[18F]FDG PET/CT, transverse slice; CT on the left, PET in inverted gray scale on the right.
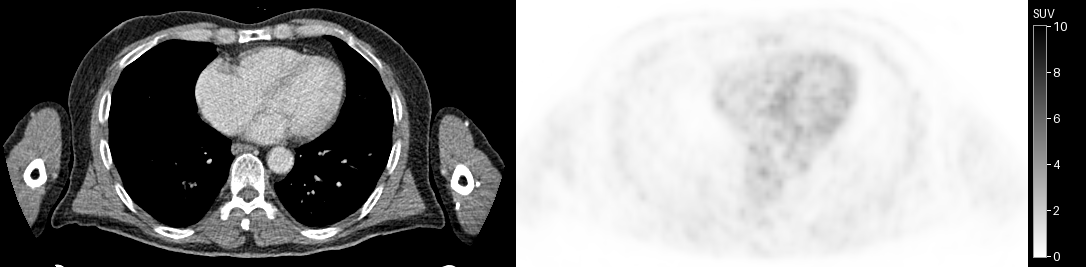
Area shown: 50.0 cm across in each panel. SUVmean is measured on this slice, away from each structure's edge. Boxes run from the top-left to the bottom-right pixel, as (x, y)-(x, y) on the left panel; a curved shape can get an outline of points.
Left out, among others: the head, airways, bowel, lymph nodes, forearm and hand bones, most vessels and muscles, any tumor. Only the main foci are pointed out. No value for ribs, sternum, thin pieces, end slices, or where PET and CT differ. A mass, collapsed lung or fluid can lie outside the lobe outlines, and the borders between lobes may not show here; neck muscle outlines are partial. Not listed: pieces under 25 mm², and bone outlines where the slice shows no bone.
Chest.
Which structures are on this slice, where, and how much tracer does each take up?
Anatomy and uptake:
- Lower lobe of the left lung: (275, 123)-(390, 226); mean SUV 0.5
- Lower lobe of the right lung: (111, 115)-(233, 226); mean SUV 0.5
- Middle lobe of the right lung: (109, 40)-(216, 145); mean SUV 0.3
- Upper lobe of the left lung: (326, 36)-(393, 132); mean SUV 0.3
- Heart muscle: outline (308, 56) (325, 56) (333, 60) (344, 72) (345, 91) (331, 125) (310, 139) (297, 139) (292, 132) (313, 126) (331, 106) (335, 92) (331, 70) (315, 63) (304, 69) (285, 91) (269, 100) (265, 108) (261, 106) (260, 98) (281, 73); mean SUV 1.9
- Left atrium: (246, 112)-(290, 140); mean SUV 2.1
- Right atrium: (194, 64)-(259, 132); mean SUV 1.4
- Left ventricle: (266, 64)-(334, 131); mean SUV 1.9
- Right ventricle: (231, 46)-(308, 99); mean SUV 1.4
- Aorta: (268, 147)-(294, 174); mean SUV 1.6
- Left paraspinal muscles: (252, 212)-(291, 240); mean SUV 0.5
- Right paraspinal muscles: (204, 210)-(240, 242); mean SUV 0.7
- Left humerus: (451, 164)-(474, 195); mean SUV 0.5
- Right humerus: (24, 159)-(46, 187); mean SUV 0.4
- Sternum: (239, 30)-(269, 41)
- Vertebrae (parts of two levels): (221, 153)-(276, 219) and (241, 220)-(248, 229); mean SUV 1.8
- Right ribs: (120, 46)-(148, 66) and (100, 93)-(110, 122) and (101, 141)-(111, 169) and (117, 186)-(136, 212) and (157, 227)-(193, 237)
- Left ribs: (349, 44)-(380, 68) and (392, 96)-(400, 123) and (388, 144)-(399, 172) and (358, 187)-(380, 219) and (301, 229)-(334, 237)